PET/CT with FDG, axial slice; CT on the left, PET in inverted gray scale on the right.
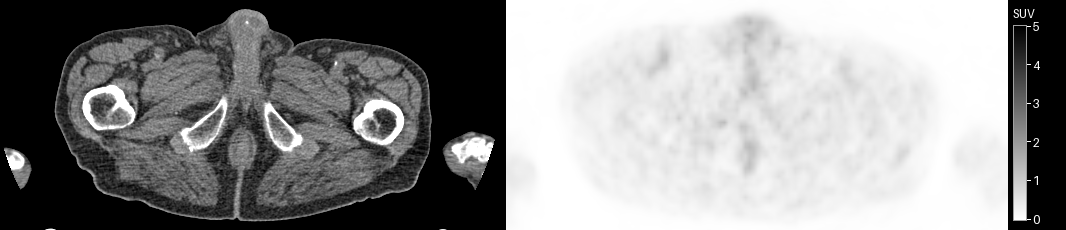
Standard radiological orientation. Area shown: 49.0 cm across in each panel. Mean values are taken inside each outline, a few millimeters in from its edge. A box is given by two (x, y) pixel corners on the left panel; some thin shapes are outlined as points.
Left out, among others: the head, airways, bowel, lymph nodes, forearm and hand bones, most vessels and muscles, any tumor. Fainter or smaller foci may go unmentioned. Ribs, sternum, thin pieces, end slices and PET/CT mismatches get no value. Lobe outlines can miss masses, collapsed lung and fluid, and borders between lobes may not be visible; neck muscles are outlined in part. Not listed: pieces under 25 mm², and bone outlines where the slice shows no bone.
Pelvis.
On this slice:
Left gluteus maximus: (261, 152)-(382, 203); mean SUV 0.4
Right gluteus maximus: (109, 141)-(215, 203); mean SUV 0.4
Right iliopsoas muscle: (119, 81)-(131, 91)
Left ischiopubic ramus and ischium: (264, 102)-(302, 151); mean SUV 0.6
Right ischiopubic ramus and ischium: (181, 96)-(226, 151); mean SUV 0.7
Left femur: (354, 99)-(403, 144); mean SUV 0.4
Right femur: (82, 85)-(134, 129); mean SUV 0.4